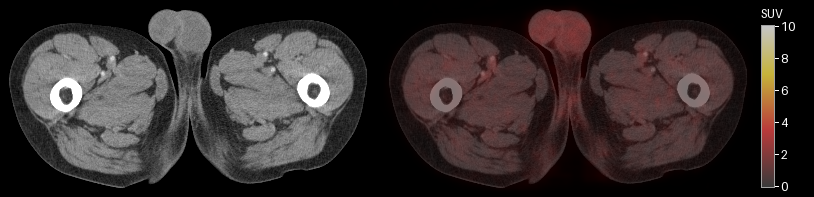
[18F]FDG PET/CT, axial view; left: CT; right: fused PET/CT.
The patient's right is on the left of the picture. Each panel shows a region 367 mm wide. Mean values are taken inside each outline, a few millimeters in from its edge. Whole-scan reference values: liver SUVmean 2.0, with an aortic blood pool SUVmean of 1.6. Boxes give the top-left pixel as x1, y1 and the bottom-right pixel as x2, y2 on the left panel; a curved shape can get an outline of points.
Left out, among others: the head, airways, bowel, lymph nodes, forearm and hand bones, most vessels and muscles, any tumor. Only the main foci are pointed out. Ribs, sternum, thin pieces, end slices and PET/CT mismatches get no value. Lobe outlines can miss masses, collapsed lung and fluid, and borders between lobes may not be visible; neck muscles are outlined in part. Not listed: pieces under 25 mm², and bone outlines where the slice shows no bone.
Level of the upper thighs, below the pelvic bones.
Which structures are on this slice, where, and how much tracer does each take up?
[{"structure": "left gluteus maximus", "location": "x1=252 y1=117 x2=322 y2=164", "uptake": "SUVmean 0.6"}, {"structure": "right gluteus maximus", "location": "x1=57 y1=128 x2=134 y2=170", "uptake": "SUVmean 0.6"}, {"structure": "left femur", "location": "x1=297 y1=73 x2=329 y2=107", "uptake": "SUVmean 0.5"}, {"structure": "right femur", "location": "x1=50 y1=78 x2=81 y2=111", "uptake": "SUVmean 0.6"}]